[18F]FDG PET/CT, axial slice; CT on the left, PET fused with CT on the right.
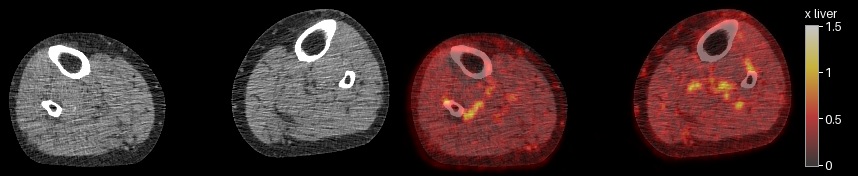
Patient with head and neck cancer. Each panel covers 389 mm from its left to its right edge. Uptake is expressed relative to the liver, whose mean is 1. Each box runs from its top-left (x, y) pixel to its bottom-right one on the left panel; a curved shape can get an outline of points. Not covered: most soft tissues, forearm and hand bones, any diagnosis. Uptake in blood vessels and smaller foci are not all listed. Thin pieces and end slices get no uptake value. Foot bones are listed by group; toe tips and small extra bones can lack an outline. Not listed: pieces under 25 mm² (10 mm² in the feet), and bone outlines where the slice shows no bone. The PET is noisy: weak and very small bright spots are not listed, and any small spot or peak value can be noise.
The slice passes through the lower legs.
| Structure | Location | Uptake |
|---|---|---|
| left fibula | (339, 70) to (354, 88) | - |
| right fibula | (42, 100) to (61, 117) | - |
| left tibia | (295, 19) to (336, 62) | about 0.1 x liver |
| right tibia | (48, 45) to (89, 79) | about 0.2 x liver |